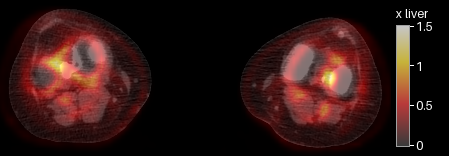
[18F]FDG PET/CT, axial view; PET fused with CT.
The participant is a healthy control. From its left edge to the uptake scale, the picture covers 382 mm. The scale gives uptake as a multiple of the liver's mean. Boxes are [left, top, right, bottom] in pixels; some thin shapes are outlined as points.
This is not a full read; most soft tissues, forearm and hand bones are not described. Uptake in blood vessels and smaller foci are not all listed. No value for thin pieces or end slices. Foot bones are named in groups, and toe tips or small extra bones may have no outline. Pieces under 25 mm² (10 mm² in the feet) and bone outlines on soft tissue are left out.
Level of the knees.
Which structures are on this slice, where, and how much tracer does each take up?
[{"structure": "left femur", "location": "[282, 43, 315, 82] and [327, 60, 351, 96]", "uptake": "mean uptake 0.2 times the liver's away from the focus"}, {"structure": "right femur", "location": "[85, 38, 107, 65] and [43, 61, 53, 76]"}, {"structure": "right tibia", "location": "[60, 40, 101, 80]"}]
A focus of increased uptake lies at the edge of the left femur, at [323, 70, 334, 85]; peak uptake 1.3 times the liver's mean. Focal uptake in the right knee region, next to the right tibia, at [46, 53, 64, 72]: peak uptake 1.2 times the liver's mean. Blood vessels and other physiologic uptake can look like this, as can disease.